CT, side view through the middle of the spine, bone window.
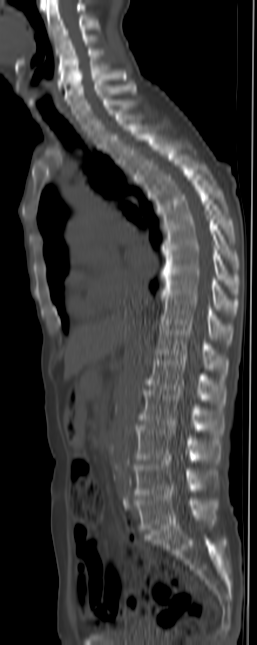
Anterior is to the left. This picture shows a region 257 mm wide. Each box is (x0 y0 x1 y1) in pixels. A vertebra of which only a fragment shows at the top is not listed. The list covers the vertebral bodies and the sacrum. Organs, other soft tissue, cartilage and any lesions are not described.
Vertebral levels from the top down:
- C2: (47 0 65 34) (cut by the top edge)
- C3: (54 34 69 49)
- C4: (60 49 75 64)
- C5: (59 64 78 79)
- C6: (60 75 81 94)
- C7: (67 94 85 110)
- T1: (79 110 95 126)
- T2: (88 125 108 145)
- T3: (106 140 127 159)
- T4: (123 153 146 174)
- T5: (138 165 163 190)
- T6: (155 183 180 206)
- T7: (164 200 189 224)
- T8: (167 225 196 244)
- T9: (165 250 197 269)
- T10: (165 270 197 294)
- T11: (162 300 195 324)
- T12: (157 330 188 354)
- L1: (150 360 183 389)
- L2: (142 390 176 424)
- L3: (137 425 170 459)
- L4: (135 465 172 494)
- L5: (137 495 173 529)
- Sacrum and coccyx: (144 515 231 634)